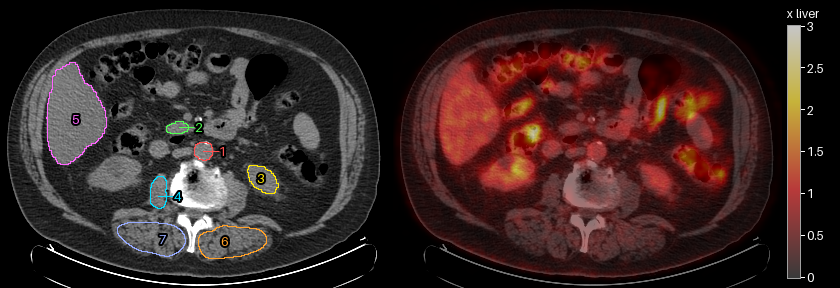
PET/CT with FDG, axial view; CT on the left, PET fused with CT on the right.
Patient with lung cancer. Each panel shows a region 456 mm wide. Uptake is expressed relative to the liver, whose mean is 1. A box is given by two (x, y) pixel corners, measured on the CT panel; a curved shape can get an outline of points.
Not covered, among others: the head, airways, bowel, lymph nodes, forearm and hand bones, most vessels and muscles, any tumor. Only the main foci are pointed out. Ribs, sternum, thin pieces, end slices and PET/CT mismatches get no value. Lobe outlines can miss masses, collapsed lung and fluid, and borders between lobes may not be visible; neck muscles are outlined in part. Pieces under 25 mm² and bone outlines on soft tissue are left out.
Abdominal level.
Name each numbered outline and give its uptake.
1: aorta, mean uptake 0.9 times the liver's
2: pancreas
3: left kidney, mean uptake 1.0 times the liver's
4: right psoas, mean uptake 0.4 times the liver's
5: liver, mean uptake on this slice 1.1 times the whole liver's mean
6: left deep back muscles, mean uptake 0.3 times the liver's
7: right deep back muscles, mean uptake 0.3 times the liver's
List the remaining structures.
Right kidney: (88, 156)-(141, 191); mean uptake 1.3 times the liver's
Spleen: (294, 114)-(317, 147); mean uptake 0.6 times the liver's
Inferior vena cava: (172, 147)-(191, 157)
Left psoas: (225, 174)-(244, 214); mean uptake 0.3 times the liver's
Vertebrae (parts of two levels): outline (181, 177) (186, 197) (191, 202) (201, 206) (184, 206) (174, 200) (175, 185) and (204, 216)-(212, 228) and outline (180, 218) (187, 219) (192, 227) (198, 221) (203, 221) (206, 224) (205, 228) (196, 232) (191, 252) (187, 250) (189, 245) (188, 231) (179, 222)
On PET there is increased uptake at (120, 166)-(126, 172), in or next to the right kidney (peak uptake 2.3 times the liver's mean).
Further areas of uptake in the abdomen or pelvis: (135, 126)-(145, 141) and (264, 98)-(271, 119); highest among them: peak uptake 2.8 times the liver's mean.